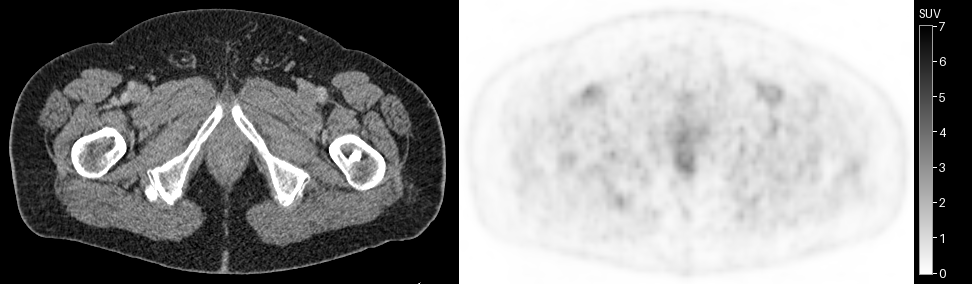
FDG PET/CT, transverse slice; left: CT; right: PET, darker meaning more uptake.
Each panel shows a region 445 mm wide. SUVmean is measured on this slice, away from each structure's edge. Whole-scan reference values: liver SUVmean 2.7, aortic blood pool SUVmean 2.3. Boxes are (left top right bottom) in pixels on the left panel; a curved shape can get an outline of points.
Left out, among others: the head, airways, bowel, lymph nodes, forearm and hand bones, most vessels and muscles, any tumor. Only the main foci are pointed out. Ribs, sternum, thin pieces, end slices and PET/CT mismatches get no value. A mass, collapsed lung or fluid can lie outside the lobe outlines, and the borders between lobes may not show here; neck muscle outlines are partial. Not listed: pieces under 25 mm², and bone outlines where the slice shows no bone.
The slice passes through the pelvis.
On this slice:
- Left gluteus maximus: (252 190 392 242); SUVmean about 0.7
- Right gluteus maximus: (61 181 201 237); SUVmean about 0.7
- Left iliopsoas: (332 109 355 132); SUVmean about 1.0
- Right iliopsoas: (104 110 123 128); SUVmean about 1.0
- Left ischium and pubic bone: outline 235,103 273,157 308,175 300,194 289,205 281,205 275,197 269,169 235,122 232,114; SUVmean about 1.1
- Right inferior pubic (ischiopubic) ramus and ischium: outline 218,104 221,106 220,119 192,158 181,184 180,196 172,203 161,197 150,199 145,194 150,183 148,170 163,166 181,155; SUVmean about 1.1
- Left femur: (329 134 385 190); SUVmean about 0.9
- Right femur: (71 127 125 177); SUVmean about 0.9